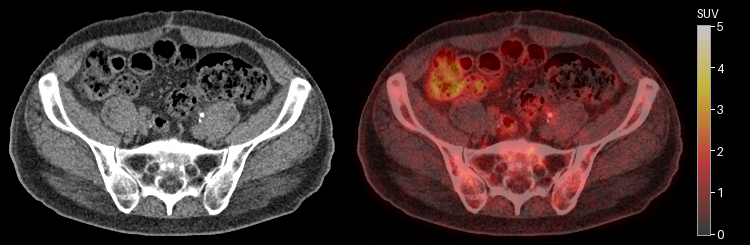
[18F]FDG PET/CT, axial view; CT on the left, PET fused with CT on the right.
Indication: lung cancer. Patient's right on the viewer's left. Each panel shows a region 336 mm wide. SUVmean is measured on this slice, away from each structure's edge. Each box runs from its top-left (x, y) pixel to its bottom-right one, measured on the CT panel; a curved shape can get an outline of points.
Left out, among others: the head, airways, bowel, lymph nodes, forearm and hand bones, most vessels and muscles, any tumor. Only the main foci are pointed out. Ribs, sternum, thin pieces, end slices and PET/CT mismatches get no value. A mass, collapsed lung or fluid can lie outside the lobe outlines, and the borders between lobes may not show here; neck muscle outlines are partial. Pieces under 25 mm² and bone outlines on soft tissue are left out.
Pelvic level.
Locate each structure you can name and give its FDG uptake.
| Structure | Location | Uptake |
|---|---|---|
| left iliac artery | (200, 113) to (206, 118) | - |
| right iliac artery | (139, 107) to (149, 115) | - |
| left iliac vein | (191, 125) to (210, 138) | - |
| right iliac vein | (137, 114) to (147, 130) | - |
| left deep back muscles | (176, 201) to (201, 218) | SUVmean 0.8 |
| right deep back muscles | (139, 197) to (164, 216) | SUVmean 0.9 |
| left gluteus maximus | (234, 174) to (298, 209) | SUVmean 0.4 |
| right gluteus maximus | (45, 173) to (109, 212) | SUVmean 0.4 |
| left gluteus medius | (242, 108) to (316, 181) | SUVmean 0.7 |
| right gluteus medius | (28, 116) to (101, 181) | SUVmean 0.6 |
| left iliopsoas | (205, 88) to (287, 143) | SUVmean 0.8 |
| right iliopsoas | (62, 91) to (136, 143) | SUVmean 0.8 |
| left ilium | outline (294, 77) (300, 77) (310, 85) (300, 115) (289, 127) (262, 139) (249, 151) (226, 206) (216, 213) (208, 212) (204, 193) (214, 174) (227, 163) (228, 148) (253, 139) (276, 121) (287, 104) | SUVmean 1.3 |
| right ilium | outline (51, 71) (56, 74) (59, 98) (70, 121) (100, 144) (113, 147) (115, 163) (130, 177) (130, 186) (138, 201) (129, 212) (120, 210) (114, 203) (90, 145) (70, 130) (54, 124) (47, 115) (39, 80) | SUVmean 1.4 |
| sacrum | (116, 139) to (226, 213) | SUVmean 1.2 |